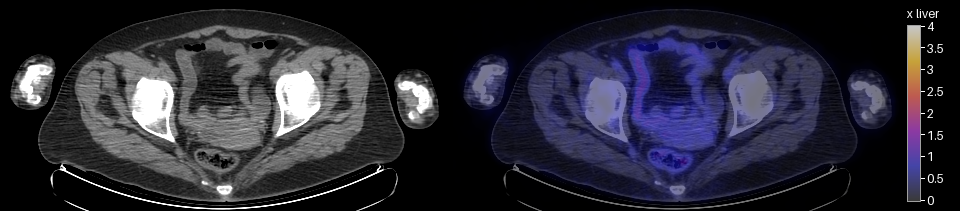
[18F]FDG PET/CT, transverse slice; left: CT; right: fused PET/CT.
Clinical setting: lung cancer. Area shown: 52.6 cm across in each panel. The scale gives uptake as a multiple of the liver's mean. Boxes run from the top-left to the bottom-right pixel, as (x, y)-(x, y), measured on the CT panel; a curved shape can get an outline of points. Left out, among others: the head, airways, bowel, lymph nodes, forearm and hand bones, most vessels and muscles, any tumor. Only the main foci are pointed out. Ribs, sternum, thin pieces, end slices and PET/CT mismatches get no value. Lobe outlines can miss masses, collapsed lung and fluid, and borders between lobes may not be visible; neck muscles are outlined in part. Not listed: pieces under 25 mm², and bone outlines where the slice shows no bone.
Pelvic level.
Left external iliac or femoral artery: (277, 59)-(285, 66). Right external iliac or femoral artery: (159, 61)-(167, 69). Left external iliac or femoral vein: (270, 65)-(280, 80). Right external iliac or femoral vein: (166, 69)-(174, 81). Left gluteus maximus outline (356, 115) (361, 118) (358, 131) (339, 148) (262, 177) (253, 176) (257, 165) (279, 150) (317, 130): mean uptake 0.2 times the liver's. Right gluteus maximus outline (91, 123) (120, 130) (184, 162) (192, 169) (197, 181) (191, 182) (164, 173) (108, 151) (94, 139) (90, 131): mean uptake 0.3 times the liver's. Left gluteus medius, (334, 69)-(365, 119), mean uptake 0.2 times the liver's. Right gluteus medius (76, 76)-(112, 123): mean uptake 0.3 times the liver's. The left gluteus minimus is at (322, 68)-(343, 115), mean uptake 0.2 times the liver's. Right gluteus minimus (105, 75)-(130, 120): mean uptake 0.3 times the liver's. Left iliopsoas (282, 48)-(330, 72): mean uptake 0.3 times the liver's. Right iliopsoas, (121, 55)-(166, 80), mean uptake 0.3 times the liver's. The left ilium and acetabulum are at (276, 72)-(319, 136), mean uptake 0.3 times the liver's. Right ilium and acetabulum (133, 78)-(173, 141): mean uptake 0.5 times the liver's. The coccyx or lowest sacrum is at (217, 185)-(231, 193). Left femur, (288, 82)-(319, 111), mean uptake 0.1 times the liver's. Right femur (131, 88)-(161, 115): mean uptake 0.3 times the liver's.